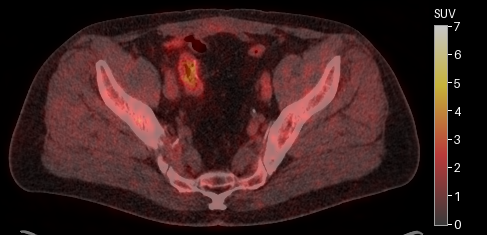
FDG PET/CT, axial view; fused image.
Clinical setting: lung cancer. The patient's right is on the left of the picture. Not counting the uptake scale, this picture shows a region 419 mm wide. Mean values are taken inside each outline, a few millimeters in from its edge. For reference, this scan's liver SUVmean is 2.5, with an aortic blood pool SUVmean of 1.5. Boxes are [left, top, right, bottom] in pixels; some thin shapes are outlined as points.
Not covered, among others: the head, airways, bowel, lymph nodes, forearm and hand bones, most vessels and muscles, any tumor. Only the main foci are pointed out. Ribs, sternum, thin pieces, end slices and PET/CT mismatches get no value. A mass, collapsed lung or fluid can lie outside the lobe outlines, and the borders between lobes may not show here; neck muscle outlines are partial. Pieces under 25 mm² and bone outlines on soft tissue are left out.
The slice passes through the pelvis.
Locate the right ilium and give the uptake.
Outline 99,60 107,64 124,91 146,104 154,114 161,129 161,145 155,150 105,102 96,70 and [158, 155, 167, 171]; SUVmean 1.9.
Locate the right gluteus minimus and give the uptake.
Outline 79,57 89,61 97,93 126,123 127,130 121,130 94,113 85,102 76,70; SUVmean 1.0.
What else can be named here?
Right gluteus medius: [48, 64, 137, 153]; SUVmean 1.0
Right gluteus maximus: [45, 141, 177, 205]; SUVmean 0.7
Left iliac vein: [261, 81, 272, 100]
Left gluteus minimus: outline 348,57 364,61 351,100 331,116 312,122 312,115 329,103 341,87 342,63; SUVmean 1.1
Right iliac artery: [165, 69, 174, 80]
Right iliopsoas: [93, 40, 158, 102]; SUVmean 0.9
Right iliac vein: [162, 81, 178, 99]
Left iliopsoas: [271, 37, 338, 103]; SUVmean 1.0
Left gluteus medius: [301, 63, 383, 150]; SUVmean 1.0
Left iliac artery: [261, 71, 269, 82]
Left deep back muscles: [233, 194, 246, 204]
Left gluteus maximus: [261, 146, 380, 204]; SUVmean 0.7
Sacrum: outline 259,160 266,171 263,184 257,188 236,188 224,198 223,208 211,208 213,200 201,191 179,191 167,176 170,168 187,180 195,180 208,172 247,178 258,170; SUVmean 1.3
Left ilium: outline 338,55 340,63 334,96 304,121 277,167 268,173 264,157 271,126 288,104 315,87 327,64; SUVmean 1.8